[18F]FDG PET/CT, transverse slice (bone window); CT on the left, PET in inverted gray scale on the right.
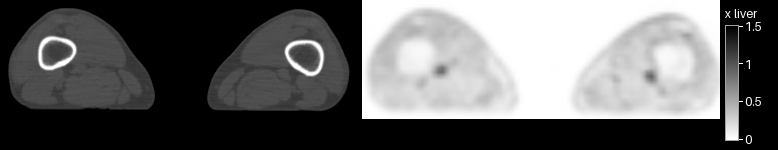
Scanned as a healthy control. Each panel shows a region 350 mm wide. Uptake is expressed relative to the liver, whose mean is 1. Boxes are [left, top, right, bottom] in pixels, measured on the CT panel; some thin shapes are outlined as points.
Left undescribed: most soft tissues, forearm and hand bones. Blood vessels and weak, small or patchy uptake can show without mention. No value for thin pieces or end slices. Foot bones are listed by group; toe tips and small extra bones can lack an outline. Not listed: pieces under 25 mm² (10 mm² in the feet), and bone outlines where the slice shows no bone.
Thighs.
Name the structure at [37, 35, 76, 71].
Right femur, mean uptake 0.1 times the liver's.
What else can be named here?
Left femur: [284, 39, 324, 76]; mean uptake 0.1 times the liver's